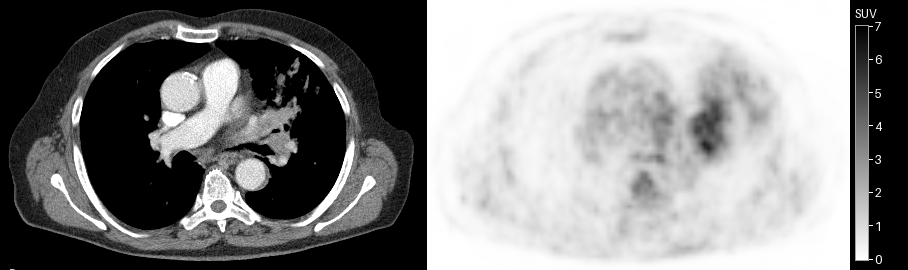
18F-FDG PET/CT, axial slice; left: CT; right: PET, darker meaning more uptake.
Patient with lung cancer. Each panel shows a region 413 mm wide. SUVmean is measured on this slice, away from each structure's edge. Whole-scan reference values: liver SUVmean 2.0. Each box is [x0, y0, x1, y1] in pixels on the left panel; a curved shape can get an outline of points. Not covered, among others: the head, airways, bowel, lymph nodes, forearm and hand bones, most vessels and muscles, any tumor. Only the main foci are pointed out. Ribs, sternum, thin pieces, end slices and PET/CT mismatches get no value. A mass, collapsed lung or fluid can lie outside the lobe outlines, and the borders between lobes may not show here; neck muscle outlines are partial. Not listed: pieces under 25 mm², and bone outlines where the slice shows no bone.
Chest.
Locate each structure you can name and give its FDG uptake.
Left lower lobe, [246, 116, 345, 218], SUVmean 0.7, well below the liver. Right lower lobe, [87, 157, 203, 229], SUVmean 0.6, well below the liver. The right middle lobe is at [109, 133, 125, 147]. The left upper lobe is at outline 236,40 269,40 308,57 334,91 342,115 338,116 339,113 321,99 318,91 320,76 306,71 307,95 321,105 321,117 325,123 317,129 299,132 305,120 304,100 285,79 282,88 276,85 272,95 274,106 267,106 253,89 252,73 216,44, SUVmean 0.9, below the liver. The right upper lobe is at [81, 40, 208, 166], SUVmean 0.5, well below the liver. The aorta is at [161, 73, 198, 110] and [235, 159, 265, 190], SUVmean 1.6, below the liver. Pulmonary artery, [161, 60, 237, 149], SUVmean 1.7, similar to the liver. Left deep back muscles [227, 221, 257, 240]: SUVmean 1.0. Right deep back muscles, [179, 222, 217, 241], SUVmean 1.3. Left scapula: outline 368,176 373,178 374,184 341,216 315,230 317,224 335,218 356,198. Right scapula at outline 54,174 60,176 68,196 75,206 88,216 101,221 105,228 99,227 71,205 65,194 52,184 51,177. Sternum: [178, 27, 218, 42]. The vertebrae (parts of two levels) are at outline 213,170 220,171 229,180 231,203 251,216 251,224 235,216 224,216 206,218 191,229 184,227 187,219 203,209 204,182 and [218, 221, 225, 230], SUVmean 2.8. Right ribs at [92, 47, 120, 76] and [72, 97, 81, 124] and outline 75,147 101,209 119,227 130,233 143,235 133,236 122,232 96,209 79,179 and [193, 196, 201, 212] and [180, 217, 188, 224]. Left ribs at [292, 45, 323, 66] and [333, 85, 348, 113] and outline 350,144 351,164 334,200 314,220 302,226 293,226 308,219 329,195 340,175 and [235, 193, 261, 221].
Increased uptake in the chest, left of the midline, next to the left upper lobe and the left lower lobe covers [261, 94, 302, 160] (peak SUV 6.2 in this picture). A focus of increased uptake lies in the chest, left of the midline, at [226, 97, 247, 148]; peak SUV 4.0 in this picture. A focus of increased uptake lies in the chest, near the midline, next to the aorta, at [222, 153, 237, 163]; peak SUV 4.0 in this picture.